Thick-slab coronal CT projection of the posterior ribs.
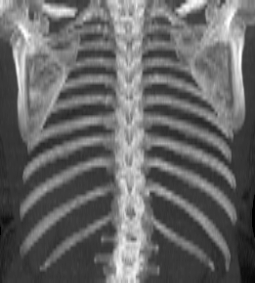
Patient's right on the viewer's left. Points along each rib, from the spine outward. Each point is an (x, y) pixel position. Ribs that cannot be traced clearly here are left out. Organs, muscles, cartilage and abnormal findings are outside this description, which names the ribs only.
Right 1st rib: (96, 5)
Right 2nd rib: (98, 18) (58, 35)
Right 3rd rib: (99, 28) (78, 32)
Right 4th rib: (100, 45) (80, 47)
Right 5th rib: (100, 62) (79, 65)
Right 6th rib: (100, 78) (79, 82)
Right 7th rib: (100, 97) (79, 101) (59, 107)
Right 8th rib: (100, 118) (80, 122) (59, 130)
Right 9th rib: (100, 139) (79, 143) (59, 151)
Right 10th rib: (100, 159) (79, 168) (59, 179)
Right 11th rib: (101, 190) (81, 200) (60, 211)
Right 12th rib: (103, 221) (82, 234) (60, 249)
Left 1st rib: (154, 5) (177, 25)
Left 2nd rib: (156, 14)
Left 3rd rib: (157, 27)
Left 4th rib: (158, 45)
Left 5th rib: (158, 62) (179, 66)
Left 6th rib: (158, 78) (179, 84) (200, 95)
Left 7th rib: (158, 97) (179, 104) (200, 112)
Left 8th rib: (159, 118) (180, 126) (200, 134)
Left 9th rib: (159, 140) (179, 147) (200, 156)
Left 10th rib: (158, 164) (179, 172) (200, 184)
Left 11th rib: (159, 189) (181, 202) (203, 220)
Left 12th rib: (161, 228) (182, 242) (201, 255)